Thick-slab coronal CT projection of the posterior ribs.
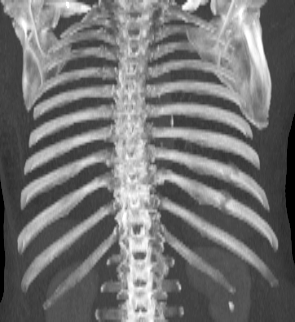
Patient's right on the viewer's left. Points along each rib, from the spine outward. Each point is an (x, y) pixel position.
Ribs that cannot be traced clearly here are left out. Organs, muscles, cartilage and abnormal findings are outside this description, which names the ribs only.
Right 1st rib: (105, 12)
Left 1st rib: (164, 7) (184, 10)
Right 2nd rib: (105, 21) (63, 34)
Left 2nd rib: (163, 19) (205, 23)
Right 3rd rib: (105, 37) (84, 35)
Left 3rd rib: (163, 31) (184, 29)
Right 4th rib: (104, 53) (84, 51)
Left 4th rib: (163, 49) (184, 45)
Right 5th rib: (103, 72) (82, 73) (61, 79)
Left 5th rib: (161, 69) (183, 64) (203, 67)
Right 6th rib: (101, 90) (80, 92) (60, 99)
Left 6th rib: (160, 88) (181, 85) (202, 88)
Right 7th rib: (101, 112) (80, 115) (59, 123)
Left 7th rib: (159, 109) (180, 108) (201, 112)
Right 8th rib: (101, 133) (81, 140) (60, 148)
Left 8th rib: (159, 131) (180, 133) (201, 138)
Right 9th rib: (102, 155) (82, 164) (61, 175)
Left 9th rib: (160, 153) (181, 158) (202, 165)
Right 10th rib: (104, 180) (83, 191) (64, 206)
Left 10th rib: (161, 175) (183, 183) (205, 194)
Right 11th rib: (106, 209) (87, 224) (68, 239)
Left 11th rib: (164, 203) (187, 216) (209, 231)
Right 12th rib: (110, 241) (90, 261) (70, 281)
Left 12th rib: (168, 238) (190, 256) (211, 271)